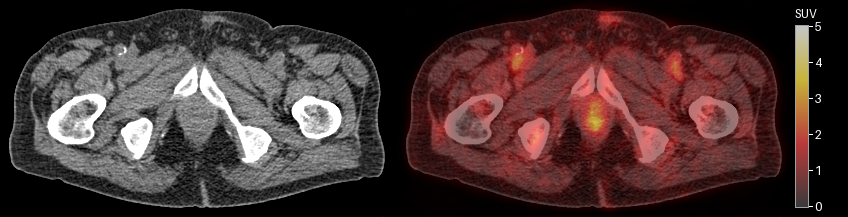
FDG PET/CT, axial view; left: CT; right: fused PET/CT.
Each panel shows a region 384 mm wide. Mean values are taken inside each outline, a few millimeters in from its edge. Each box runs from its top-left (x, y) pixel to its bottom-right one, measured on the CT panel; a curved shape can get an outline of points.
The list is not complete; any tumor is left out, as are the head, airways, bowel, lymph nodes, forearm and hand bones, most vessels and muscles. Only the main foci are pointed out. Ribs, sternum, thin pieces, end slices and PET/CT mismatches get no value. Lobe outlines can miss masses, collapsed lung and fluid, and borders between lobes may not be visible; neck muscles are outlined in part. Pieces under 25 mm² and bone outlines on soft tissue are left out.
Pelvis.
Anatomy and uptake:
Left gluteus maximus: (224, 143) to (356, 188); SUVmean about 0.7
Right gluteus maximus: (43, 143) to (174, 190); SUVmean about 0.8
Left iliopsoas: (291, 78) to (313, 97); SUVmean about 1.0
Right iliopsoas: (78, 61) to (109, 86); SUVmean about 1.1
Left ischium and pubic bone: outline (203, 67) (222, 92) (240, 125) (262, 129) (270, 137) (265, 153) (254, 162) (244, 162) (240, 135) (201, 91); SUVmean about 1.3
Right ischium: (121, 118) to (151, 157); SUVmean about 1.6
Right pubic body: (172, 67) to (196, 99); SUVmean about 1.6
Left femur: (292, 96) to (341, 138); SUVmean about 0.9
Right femur: (48, 93) to (105, 143); SUVmean about 0.8